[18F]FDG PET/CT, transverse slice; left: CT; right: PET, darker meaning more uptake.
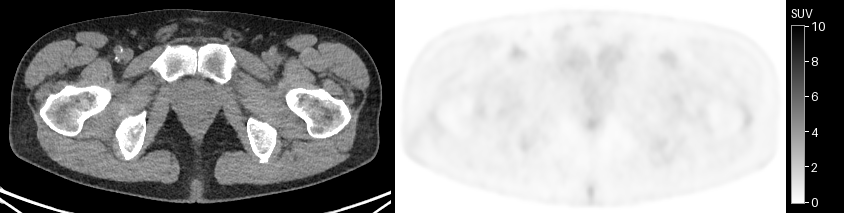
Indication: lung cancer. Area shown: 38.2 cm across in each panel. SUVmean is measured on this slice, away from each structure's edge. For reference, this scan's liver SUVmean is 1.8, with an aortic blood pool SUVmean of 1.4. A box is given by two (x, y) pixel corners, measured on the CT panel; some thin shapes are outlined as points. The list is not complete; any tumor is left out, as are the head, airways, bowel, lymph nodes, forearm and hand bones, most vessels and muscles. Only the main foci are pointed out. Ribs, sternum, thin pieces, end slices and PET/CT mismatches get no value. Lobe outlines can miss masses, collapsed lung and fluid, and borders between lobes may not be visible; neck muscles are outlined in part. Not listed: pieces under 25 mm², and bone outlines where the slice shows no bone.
The slice passes through the pelvis.
The right femoral artery is at (115, 47)-(121, 55). Right femoral vein: (123, 50)-(131, 59). Left gluteus maximus (218, 141)-(346, 184): mean SUV 0.5. Right gluteus maximus (42, 134)-(176, 181): mean SUV 0.5. Left iliopsoas muscle, (284, 59)-(312, 83), mean SUV 0.7. Right iliopsoas muscle, (84, 59)-(109, 80), mean SUV 0.7. The left pubis is at (198, 44)-(234, 83), mean SUV 1.4. Left ischium (246, 118)-(276, 161): mean SUV 1.0. Right pubis (152, 46)-(195, 81): mean SUV 1.4. Right ischium, (116, 113)-(145, 159), mean SUV 0.9. The left femur is at (285, 87)-(350, 137), mean SUV 0.6. The right femur is at (40, 85)-(111, 135), mean SUV 0.6.